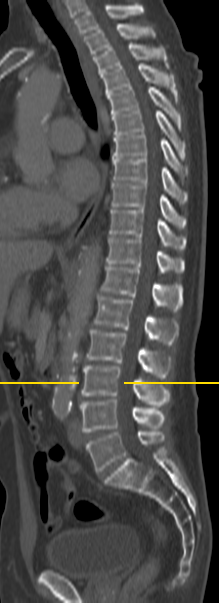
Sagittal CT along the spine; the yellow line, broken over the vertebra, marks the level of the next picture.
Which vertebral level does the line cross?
The slice is at L3.
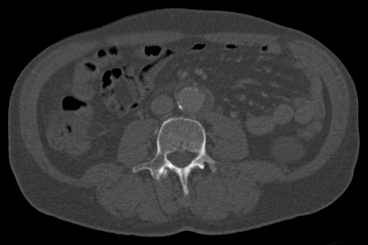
Axial CT, bone window.
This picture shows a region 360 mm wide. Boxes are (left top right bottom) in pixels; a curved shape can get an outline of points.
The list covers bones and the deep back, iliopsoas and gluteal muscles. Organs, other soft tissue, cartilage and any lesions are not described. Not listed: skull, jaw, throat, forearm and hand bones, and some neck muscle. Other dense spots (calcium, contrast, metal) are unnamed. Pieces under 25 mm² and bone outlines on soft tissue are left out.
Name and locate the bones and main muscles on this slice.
| Structure | Location |
|---|---|
| L3 vertebra | outline 178,117 191,118 203,126 204,153 214,161 215,168 213,171 206,160 203,168 193,167 186,178 188,194 184,194 179,175 171,168 165,167 158,177 153,176 148,168 133,171 135,166 148,163 155,157 161,124 |
| left deep back muscles | (192 169 255 217) |
| right deep back muscles | (102 175 180 219) |
| left psoas | (210 114 246 157) |
| right psoas | (119 120 152 162) |